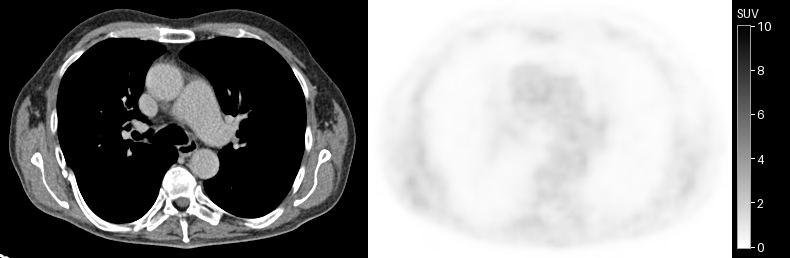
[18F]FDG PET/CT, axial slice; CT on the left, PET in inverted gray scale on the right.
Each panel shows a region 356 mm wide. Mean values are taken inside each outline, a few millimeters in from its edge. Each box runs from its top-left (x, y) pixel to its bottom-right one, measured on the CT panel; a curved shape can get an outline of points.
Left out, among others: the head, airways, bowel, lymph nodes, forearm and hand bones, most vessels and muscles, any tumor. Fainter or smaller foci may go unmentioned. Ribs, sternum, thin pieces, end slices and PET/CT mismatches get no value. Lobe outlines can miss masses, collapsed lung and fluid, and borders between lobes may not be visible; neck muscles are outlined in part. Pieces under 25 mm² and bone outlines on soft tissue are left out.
Chest.
[{"structure": "left lower lobe", "location": "(204, 159) to (291, 217)", "uptake": "SUVmean 0.3"}, {"structure": "right lower lobe", "location": "outline (169, 146) (176, 150) (176, 158) (163, 172) (156, 197) (147, 211) (130, 222) (111, 222) (97, 214) (127, 201) (144, 175) (161, 165) (168, 155)", "uptake": "SUVmean 0.3"}, {"structure": "left upper lobe", "location": "(180, 38) to (305, 181)", "uptake": "SUVmean 0.3"}, {"structure": "right upper lobe", "location": "(57, 39) to (168, 212)", "uptake": "SUVmean 0.3"}, {"structure": "aorta", "location": "(146, 64) to (183, 100) and (189, 149) to (219, 178)", "uptake": "SUVmean 1.5"}, {"structure": "pulmonary artery", "location": "(172, 79) to (225, 145)", "uptake": "SUVmean 1.4"}, {"structure": "left deep back muscles", "location": "(189, 219) to (223, 237)", "uptake": "SUVmean 0.9"}, {"structure": "right deep back muscles", "location": "(154, 218) to (180, 237)", "uptake": "SUVmean 1.2"}, {"structure": "left scapula", "location": "(294, 150) to (330, 204)"}, {"structure": "right scapula", "location": "(31, 153) to (67, 207)"}, {"structure": "sternum", "location": "(159, 28) to (194, 42)"}, {"structure": "vertebrae (parts of two levels)", "location": "(163, 167) to (194, 191) and outline (191, 192) (197, 205) (205, 207) (213, 213) (217, 218) (217, 223) (211, 223) (194, 212) (188, 211) (191, 198) (183, 195) and outline (169, 195) (179, 195) (170, 199) (170, 203) (176, 209) (176, 212) (169, 212) (162, 222) (158, 223) (154, 228) (148, 229) (152, 219) (158, 213) (164, 212) (164, 206) and (180, 219) to (188, 242)"}, {"structure": "right ribs", "location": "(60, 52) to (82, 75) and (51, 112) to (56, 132) and (57, 147) to (65, 175) and outline (71, 175) (74, 176) (85, 205) (95, 216) (106, 223) (131, 229) (109, 231) (95, 225) (84, 214) (75, 197) (69, 178) and outline (160, 191) (165, 195) (161, 207) (145, 226) (135, 231) (132, 226) (134, 224) (131, 223) (142, 218) (150, 210)"}, {"structure": "left ribs", "location": "(243, 33) to (259, 38) and (292, 69) to (307, 97) and (305, 129) to (311, 151) and (294, 169) to (304, 192) and (196, 187) to (221, 216) and (244, 210) to (282, 228)"}]